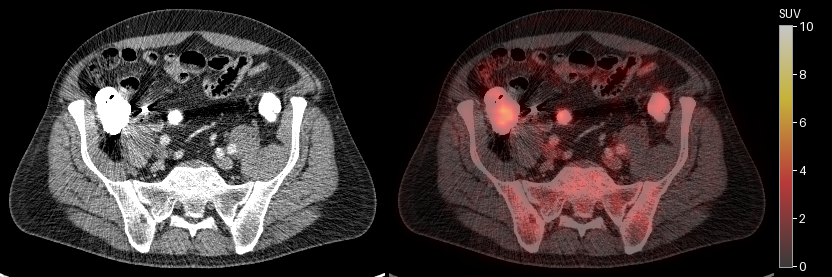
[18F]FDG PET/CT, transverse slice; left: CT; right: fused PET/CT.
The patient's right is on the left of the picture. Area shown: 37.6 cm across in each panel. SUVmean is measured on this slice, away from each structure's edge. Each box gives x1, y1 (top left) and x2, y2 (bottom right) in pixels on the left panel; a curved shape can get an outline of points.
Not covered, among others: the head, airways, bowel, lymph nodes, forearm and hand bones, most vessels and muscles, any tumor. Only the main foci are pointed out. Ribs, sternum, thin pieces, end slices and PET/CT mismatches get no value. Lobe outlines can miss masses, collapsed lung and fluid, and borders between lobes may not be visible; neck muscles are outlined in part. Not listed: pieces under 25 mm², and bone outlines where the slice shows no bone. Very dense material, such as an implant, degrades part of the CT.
Pelvic level.
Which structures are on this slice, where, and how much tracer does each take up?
Structures:
Left iliac artery: x1=228 y1=144 x2=234 y2=153
Right iliac artery: x1=160 y1=136 x2=170 y2=144
Left iliac vein: x1=215 y1=156 x2=233 y2=169
Right iliac vein: x1=154 y1=145 x2=168 y2=159
Left paraspinal muscles: x1=198 y1=230 x2=228 y2=253; mean SUV 0.6
Right paraspinal muscles: x1=155 y1=227 x2=187 y2=252; mean SUV 0.6
Left gluteus maximus: x1=265 y1=210 x2=317 y2=243; mean SUV 0.4
Right gluteus maximus: x1=66 y1=211 x2=124 y2=247; mean SUV 0.5
Left gluteus medius: x1=268 y1=117 x2=334 y2=220; mean SUV 0.6
Right gluteus medius: x1=49 y1=127 x2=120 y2=221; mean SUV 0.5
Left gluteus minimus: x1=298 y1=111 x2=311 y2=167
Right gluteus minimus: outline 66,119 73,122 79,155 88,173 81,172 74,164 69,149 68,131 64,123
Left iliopsoas muscle: x1=229 y1=104 x2=293 y2=178; mean SUV 0.6
Right iliopsoas muscle: x1=88 y1=125 x2=153 y2=178; mean SUV 0.6
Left iliac bone: outline 292,97 305,100 296,163 271,194 256,243 247,252 238,253 231,230 238,213 249,200 255,182 270,180 291,156 294,132; mean SUV 1.8
Right iliac bone: outline 75,100 83,102 83,127 91,161 115,182 130,180 137,201 153,221 153,236 145,252 132,246 115,197 84,163 80,131 68,109; mean SUV 1.9
Sacrum: x1=134 y1=167 x2=251 y2=235 and x1=190 y1=212 x2=199 y2=216; mean SUV 2.1
Further areas of uptake in the abdomen or pelvis: x1=110 y1=105 x2=123 y2=124; SUV up to 5.1 here.